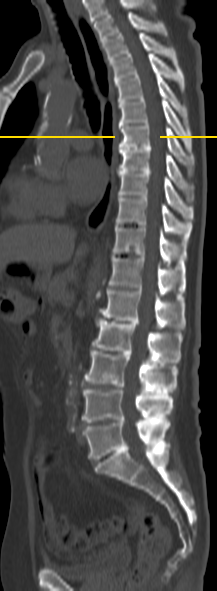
The yellow line on this side view shows where the following axial slice lies.
Level: T7.
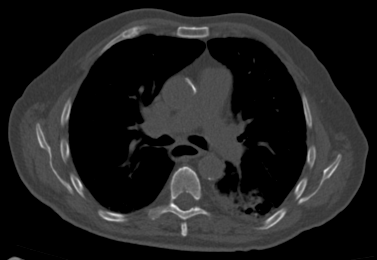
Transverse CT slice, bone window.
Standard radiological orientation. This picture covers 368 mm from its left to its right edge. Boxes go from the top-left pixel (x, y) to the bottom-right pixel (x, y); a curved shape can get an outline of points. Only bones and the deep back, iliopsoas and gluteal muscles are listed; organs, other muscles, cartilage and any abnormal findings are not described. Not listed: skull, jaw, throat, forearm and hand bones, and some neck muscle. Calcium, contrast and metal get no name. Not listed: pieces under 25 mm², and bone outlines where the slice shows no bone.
Part of T6 at (182, 221) to (186, 234). T7 vertebra: outline (182, 166) (195, 172) (199, 197) (194, 199) (192, 194) (182, 191) (173, 198) (173, 204) (182, 211) (196, 206) (212, 216) (197, 213) (184, 219) (172, 211) (165, 211) (151, 219) (148, 216) (151, 209) (170, 202) (171, 178). Left 4th rib: (304, 95) to (310, 128). The left 5th rib is at (307, 148) to (315, 168). The left 6th rib is at (294, 178) to (306, 199). Left 7th rib at (254, 209) to (284, 228). The right 3rd rib is at (99, 28) to (134, 54). The right 4th rib is at (60, 100) to (70, 125). Right 5th rib at (60, 140) to (69, 163). The right 6th rib is at (71, 175) to (84, 197). Right 7th rib: (99, 211) to (127, 220). Sternum: (176, 26) to (209, 37). The left scapula is at outline (338, 155) (340, 160) (332, 174) (323, 181) (313, 195) (299, 202) (302, 197) (310, 194) (318, 186) (324, 169). Right scapula at outline (37, 124) (40, 126) (50, 148) (54, 169) (69, 184) (71, 191) (52, 170) (49, 155) (40, 146) (37, 139). The left deep back muscles are at (190, 217) to (226, 234). The right deep back muscles are at (144, 215) to (178, 231).